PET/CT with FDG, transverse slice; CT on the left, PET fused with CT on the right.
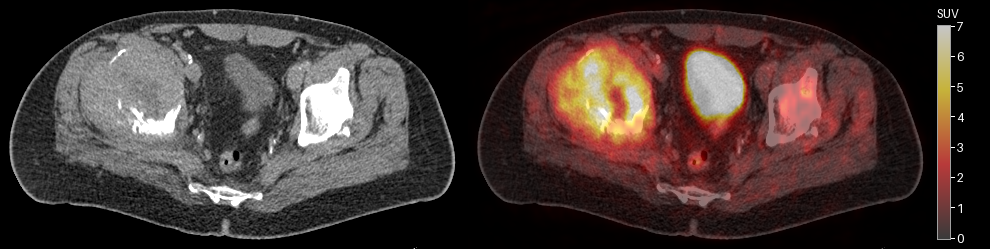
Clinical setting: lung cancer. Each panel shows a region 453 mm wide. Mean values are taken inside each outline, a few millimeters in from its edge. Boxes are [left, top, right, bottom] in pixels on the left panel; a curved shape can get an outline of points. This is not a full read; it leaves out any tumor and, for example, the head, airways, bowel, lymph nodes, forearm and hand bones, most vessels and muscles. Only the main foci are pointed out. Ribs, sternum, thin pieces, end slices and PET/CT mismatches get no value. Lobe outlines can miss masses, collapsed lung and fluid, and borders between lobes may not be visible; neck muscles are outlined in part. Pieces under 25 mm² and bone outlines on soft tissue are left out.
The slice passes through the pelvis.
Urinary bladder, [224, 54, 274, 111], peak above SUV 7, the top of the scale. Left external iliac artery: [301, 58, 310, 69]. The right external iliac artery is at [181, 52, 190, 61]. The left external iliac vein is at [287, 64, 303, 89], SUVmean 1.0. Right external iliac vein [184, 62, 200, 81]: SUVmean 1.5. The left gluteus maximus is at outline 400,137 405,143 405,157 391,171 339,185 282,209 270,209 264,202 282,180 315,163 377,149, SUVmean 0.8. Right gluteus maximus, outline 63,123 92,144 172,171 184,182 188,196 176,198 135,178 66,157 56,139, SUVmean 0.7. The left gluteus medius is at [360, 75, 403, 149], SUVmean 1.2. The right gluteus medius is at [58, 57, 95, 134], SUVmean 1.2. Left gluteus minimus, [335, 73, 377, 143], SUVmean 1.4. Right gluteus minimus: [95, 52, 107, 67]. Left iliopsoas, [306, 47, 362, 80], SUVmean 1.1. Right iliopsoas, outline 125,36 139,36 172,52 180,63 181,80 146,47 121,46 119,40, SUVmean 1.9. Left ilium and acetabulum [298, 68, 352, 146]: SUVmean 1.7. Right ilium and acetabulum [124, 93, 178, 135]: no mean, as the focus overlaps it. Right ilium at [113, 48, 126, 60]. Sacrum, outline 190,184 200,184 207,189 227,187 242,193 261,193 261,197 242,198 235,206 229,198 219,197 215,201 207,192 191,191 188,188, SUVmean 0.8.
A focus of increased uptake lies at the edge of the right ilium, at [143, 125, 155, 139]; peak SUV 4.8 in this picture.
There is also increased uptake at [92, 50, 181, 135] (peak above SUV 7, the top of the scale).